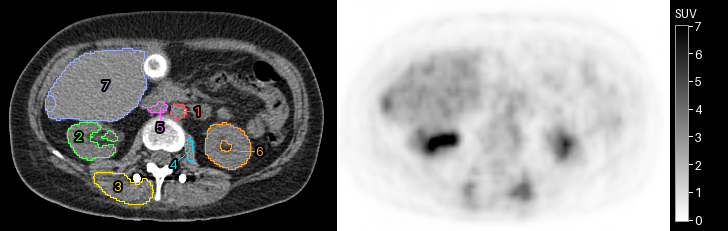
18F-FDG PET/CT, axial slice; CT on the left, PET in inverted gray scale on the right.
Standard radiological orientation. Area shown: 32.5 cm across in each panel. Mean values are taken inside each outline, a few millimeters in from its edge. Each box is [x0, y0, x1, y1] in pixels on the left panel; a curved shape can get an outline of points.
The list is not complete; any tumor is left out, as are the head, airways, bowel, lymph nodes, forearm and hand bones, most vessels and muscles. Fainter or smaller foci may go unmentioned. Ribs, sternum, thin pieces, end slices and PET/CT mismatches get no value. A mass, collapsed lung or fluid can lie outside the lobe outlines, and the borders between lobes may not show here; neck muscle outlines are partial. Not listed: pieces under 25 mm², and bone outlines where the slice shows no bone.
Abdomen.
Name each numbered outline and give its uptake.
1: aorta
2: right kidney, SUVmean 3.5, above the liver
3: right deep back muscles, SUVmean 1.5
4: left psoas
5: inferior vena cava
6: left kidney, SUVmean 2.5, similar to the liver
7: liver, SUVmean 2.4
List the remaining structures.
Pancreas: [170, 85, 184, 95]
Left deep back muscles: [164, 176, 224, 207]; SUVmean 1.3 away from the focus
Right psoas: [130, 136, 138, 155]
Vertebra: outline 174,125 180,127 183,133 183,144 180,149 168,150 163,147 151,149 147,146 144,136 151,145 172,145 179,138 178,131 and outline 148,162 158,168 165,165 172,167 170,174 165,175 161,182 160,197 158,198 156,198 156,178 152,172 148,171
Right rib: [53, 150, 61, 157]
Increased uptake in or close to the left kidney lies at [221, 135, 234, 156]; peak SUV 6.3 in this picture. Increased uptake in or close to the right kidney lies at [83, 132, 121, 154]; peak above SUV 7, the top of the scale.
Focal uptake in the left deep back muscles, at [183, 185, 190, 194]: peak SUV 4.3 in this picture.